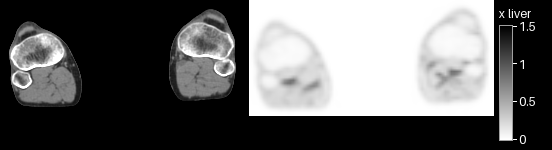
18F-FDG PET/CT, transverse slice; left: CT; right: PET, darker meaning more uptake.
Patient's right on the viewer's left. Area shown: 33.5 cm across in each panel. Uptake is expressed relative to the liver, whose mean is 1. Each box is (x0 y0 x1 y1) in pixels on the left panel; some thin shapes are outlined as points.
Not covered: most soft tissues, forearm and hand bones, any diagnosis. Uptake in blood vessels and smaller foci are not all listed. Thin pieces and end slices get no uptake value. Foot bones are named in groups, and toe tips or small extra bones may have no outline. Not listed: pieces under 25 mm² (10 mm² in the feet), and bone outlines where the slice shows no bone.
Knee region.
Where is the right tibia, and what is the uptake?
At (11 33 63 71); about 0.1 x liver.
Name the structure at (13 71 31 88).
Right fibula, about 0.1 x liver.
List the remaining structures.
Left fibula: (214 59 233 75); about 0.1 x liver
Left tibia: (178 23 233 60); about 0.1 x liver